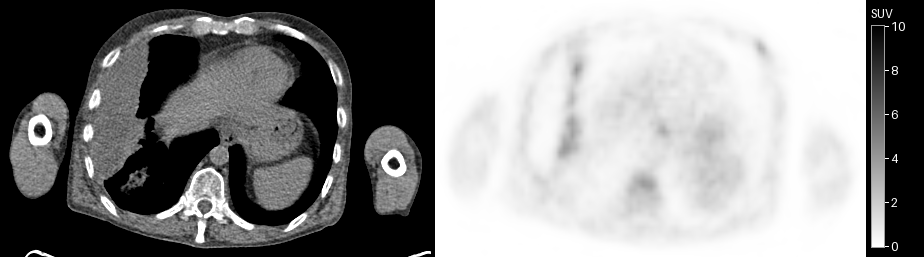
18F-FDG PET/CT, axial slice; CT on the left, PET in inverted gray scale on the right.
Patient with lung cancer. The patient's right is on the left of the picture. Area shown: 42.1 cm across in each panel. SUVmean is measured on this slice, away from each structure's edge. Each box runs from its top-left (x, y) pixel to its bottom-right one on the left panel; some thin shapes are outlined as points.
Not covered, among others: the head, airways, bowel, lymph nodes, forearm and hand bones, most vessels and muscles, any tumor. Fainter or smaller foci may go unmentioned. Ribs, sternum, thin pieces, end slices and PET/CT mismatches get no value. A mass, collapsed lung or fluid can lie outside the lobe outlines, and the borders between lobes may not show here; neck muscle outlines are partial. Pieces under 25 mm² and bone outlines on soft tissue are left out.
Level of the lung bases and upper abdomen.
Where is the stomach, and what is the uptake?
At (245, 110) to (300, 160); SUVmean about 2.1, above the liver.
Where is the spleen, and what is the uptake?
At (254, 156) to (311, 208); SUVmean about 1.8, above the liver.
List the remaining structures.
Right lower lobe: outline (144, 96) (149, 100) (157, 96) (160, 100) (153, 113) (154, 132) (166, 146) (177, 138) (206, 130) (214, 130) (219, 140) (197, 161) (179, 197) (157, 212) (131, 211) (118, 206) (113, 199) (120, 194) (121, 189) (116, 184) (120, 184) (133, 167) (149, 156) (153, 159) (157, 152) (149, 136) (151, 119) (138, 108); SUVmean about 0.6, below the liver
Right ribs: (103, 50) to (117, 66) and (89, 90) to (99, 108) and (84, 126) to (91, 140) and (86, 158) to (93, 177) and (101, 197) to (117, 216) and (157, 197) to (186, 218)
Right deep back muscles: (158, 218) to (196, 236); SUVmean about 0.8
Right humerus: (28, 113) to (51, 145); SUVmean about 0.7
Left humerus: (382, 149) to (405, 176); SUVmean about 0.6
Left deep back muscles: (206, 223) to (256, 242); SUVmean about 0.8
Aorta: (209, 146) to (228, 165); SUVmean about 1.1, below the liver
Vertebrae (parts of two levels): (185, 169) to (225, 222) and (197, 221) to (205, 240); SUVmean about 2.6
Right middle lobe: (140, 35) to (197, 100); SUVmean about 0.3, well below the liver
Left upper lobe: (280, 36) to (336, 97); SUVmean about 0.2, well below the liver
Right ventricle: (229, 47) to (279, 82); SUVmean about 0.8, below the liver
Sternum: (213, 22) to (234, 33)
Liver: (160, 69) to (274, 139); SUVmean about 1.4
Left ribs: (329, 64) to (341, 85) and (337, 109) to (345, 126) and (332, 144) to (339, 162) and (322, 176) to (331, 197) and (223, 204) to (252, 228) and (285, 213) to (305, 231)
Inferior vena cava: (188, 110) to (208, 128); SUVmean about 1.2, similar to the liver
Myocardium: (261, 61) to (291, 97)
Left lower lobe: outline (312, 93) (336, 98) (336, 137) (324, 183) (313, 202) (288, 222) (276, 225) (249, 222) (235, 208) (232, 199) (229, 147) (239, 146) (244, 153) (242, 186) (252, 203) (268, 212) (293, 206) (314, 177) (320, 157) (320, 135) (305, 112) (280, 103) (285, 96); SUVmean about 0.4, well below the liver
Focal uptake in the chest, right of the midline, next to the right middle lobe, at (141, 62) to (146, 77): peak SUV 3.6 in this picture.